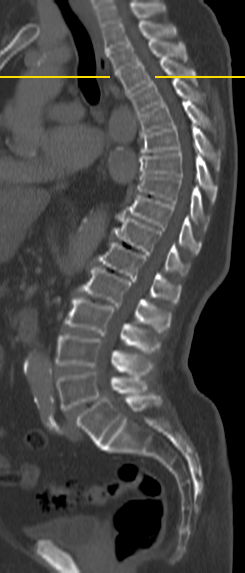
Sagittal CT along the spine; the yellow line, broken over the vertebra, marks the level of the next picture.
The slice is at T4.
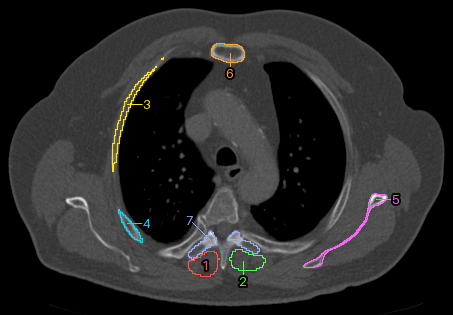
Axial CT, bone window.
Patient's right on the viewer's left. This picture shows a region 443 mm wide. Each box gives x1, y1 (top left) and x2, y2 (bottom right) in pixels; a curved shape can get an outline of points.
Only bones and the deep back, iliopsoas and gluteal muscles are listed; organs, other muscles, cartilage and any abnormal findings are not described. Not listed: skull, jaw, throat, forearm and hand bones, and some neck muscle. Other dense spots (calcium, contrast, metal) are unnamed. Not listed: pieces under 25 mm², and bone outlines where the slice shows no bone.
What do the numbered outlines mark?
1: right deep back muscles
2: left deep back muscles
3: right 3rd rib
4: right 4th rib
5: left scapula
6: sternum
7: T5 vertebra
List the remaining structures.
T4 vertebra: x1=203 y1=188 x2=237 y2=225 and x1=217 y1=240 x2=237 y2=268
Left 3rd rib: outline 302,65 310,68 308,69 324,84 339,104 347,123 351,147 337,112
Left 4th rib: outline 348,178 350,187 348,188 347,200 334,224 326,230 335,204
Left 5th rib: outline 246,231 277,243 311,241 311,244 294,253 264,251 245,235
Right 5th rib: outline 199,217 203,221 204,230 197,242 180,257 160,254 163,249 173,248 185,241 195,231
Right scapula: outline 74,196 81,196 86,200 95,231 108,244 128,255 130,262 138,267 137,270 130,270 128,260 121,253 107,247 96,237 83,209 75,208 66,202 67,198